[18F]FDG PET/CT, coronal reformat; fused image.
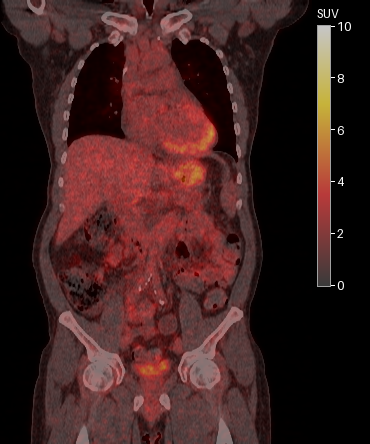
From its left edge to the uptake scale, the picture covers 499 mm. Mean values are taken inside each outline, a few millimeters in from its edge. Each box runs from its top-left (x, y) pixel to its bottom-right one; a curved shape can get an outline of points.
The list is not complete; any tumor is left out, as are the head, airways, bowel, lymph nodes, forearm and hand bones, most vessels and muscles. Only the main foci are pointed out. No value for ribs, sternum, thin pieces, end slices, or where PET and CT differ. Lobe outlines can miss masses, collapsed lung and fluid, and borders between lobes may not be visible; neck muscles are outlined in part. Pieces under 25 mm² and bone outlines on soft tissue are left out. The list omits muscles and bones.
The plane lies in the middle of the trunk.
Anatomy and uptake:
Bladder: (130, 358) to (171, 377); SUV up to 5.6 here
Liver: (55, 137) to (154, 246); mean SUV 2.5
Lower lobe of the left lung: (214, 142) to (236, 160)
Lower lobe of the right lung: outline (113, 127) (119, 127) (123, 138) (117, 138) (109, 134) (84, 134) (68, 143) (68, 135) (92, 133) (93, 131) (112, 129)
Middle lobe of the right lung: (68, 92) to (121, 134); mean SUV 0.6, well below the liver
Upper lobe of the left lung: (171, 39) to (234, 141); mean SUV 0.6, well below the liver
Upper lobe of the right lung: (74, 43) to (123, 95); mean SUV 0.6, well below the liver
Pancreas: (122, 206) to (142, 231) and (178, 199) to (205, 209); mean SUV 2.3, similar to the liver
Spleen: (214, 155) to (234, 216); mean SUV 1.5, below the liver
Stomach with its contents: (160, 159) to (205, 194); mean SUV 3.8, above the liver
Left lobe of the thyroid: (155, 4) to (159, 10)
Right lobe of the thyroid: (136, 0) to (143, 10)
Heart muscle: outline (186, 103) (193, 103) (199, 107) (215, 131) (215, 141) (203, 153) (169, 153) (163, 149) (160, 143) (162, 139) (169, 146) (191, 150) (192, 148) (203, 146) (208, 140) (209, 133) (204, 122) (192, 111) (179, 110); mean SUV 3.7, above the liver
Left atrium: (138, 97) to (156, 121) and (155, 109) to (174, 134)
Right atrium: (122, 107) to (154, 143); mean SUV 1.9, below the liver
Left ventricle: (161, 111) to (208, 149); mean SUV 2.8, similar to the liver
Aorta: (144, 51) to (170, 68) and (146, 238) to (156, 273); mean SUV 2.0, below the liver
Left iliac artery: (152, 274) to (166, 304) and (174, 337) to (181, 342); mean SUV 1.9, below the liver
Right iliac artery: outline (145, 272) (150, 272) (151, 276) (143, 288) (135, 294) (134, 304) (129, 301) (129, 292) (139, 282); mean SUV 2.1, below the liver
Left external iliac vein: (172, 343) to (182, 353); mean SUV 2.1, below the liver
Right iliac vein: (120, 337) to (126, 349)
IVC: (132, 139) to (151, 156) and (132, 191) to (142, 199); mean SUV 2.1, below the liver
Pulmonary artery: (140, 67) to (177, 89); mean SUV 2.0, below the liver
On PET there is increased uptake at (139, 362) to (165, 376), in or next to the bladder (SUV up to 5.6 here).